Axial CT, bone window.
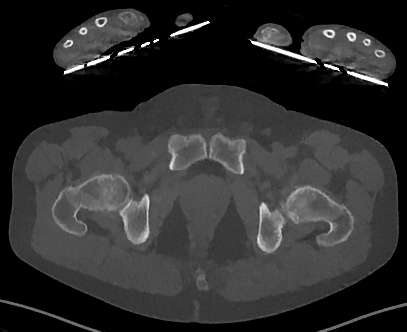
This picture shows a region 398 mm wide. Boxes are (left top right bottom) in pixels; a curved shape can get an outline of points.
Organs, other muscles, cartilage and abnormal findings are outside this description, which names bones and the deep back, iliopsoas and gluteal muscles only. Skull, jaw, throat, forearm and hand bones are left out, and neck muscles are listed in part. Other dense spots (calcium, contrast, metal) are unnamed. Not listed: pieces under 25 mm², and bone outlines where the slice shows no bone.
The slice passes through the pelvis.
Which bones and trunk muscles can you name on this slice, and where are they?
Structures:
- Left pubic bone: (209 133 246 174)
- Left ischium: (256 201 286 254)
- Right pubic bone: (167 135 206 171)
- Right ischium: (120 195 148 244)
- Coccyx or lowest sacrum: (196 270 206 289)
- Left femur: (281 184 354 246)
- Right femur: (52 173 129 235)
- Left gluteus maximus: (223 242 365 299)
- Right gluteus maximus: (38 230 179 293)
- Left iliopsoas: (300 160 330 187)
- Right iliopsoas: (81 148 114 169)